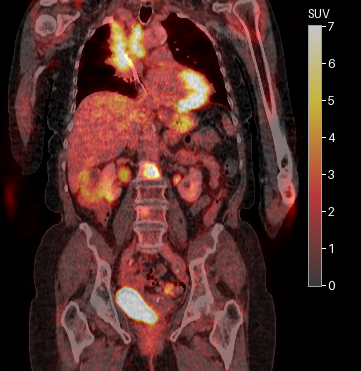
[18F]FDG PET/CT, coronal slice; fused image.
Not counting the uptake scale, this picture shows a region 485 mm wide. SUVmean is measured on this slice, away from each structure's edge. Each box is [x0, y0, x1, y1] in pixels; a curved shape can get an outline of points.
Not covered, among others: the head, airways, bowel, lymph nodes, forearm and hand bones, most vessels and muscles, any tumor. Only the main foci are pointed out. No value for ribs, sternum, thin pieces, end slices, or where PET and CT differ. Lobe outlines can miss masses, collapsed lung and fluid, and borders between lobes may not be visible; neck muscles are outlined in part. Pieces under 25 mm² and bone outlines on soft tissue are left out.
The plane lies in the middle of the trunk.
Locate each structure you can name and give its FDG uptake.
| Structure | Location | Uptake |
|---|---|---|
| left adrenal gland | [162, 142, 174, 158] | - |
| right adrenal gland | [127, 150, 132, 153] | - |
| urinary bladder | [119, 292, 140, 308] | peak above SUV 7, the top of the scale |
| left kidney | [177, 167, 201, 201] | SUVmean 2.3 |
| right kidney | [101, 163, 121, 199] | SUVmean 2.9 |
| liver | [67, 92, 136, 192] and [140, 118, 146, 125] | SUVmean 2.4 |
| left lower lobe | [210, 94, 229, 108] | - |
| right lower lobe | [77, 73, 136, 104] | SUVmean 0.5 |
| right middle lobe | [90, 66, 132, 87] | SUVmean 0.6 |
| left upper lobe | [162, 15, 225, 93] | SUVmean 0.6 |
| right upper lobe | [79, 24, 109, 72] | SUVmean 0.4 |
| pancreas | [166, 129, 179, 143] | SUVmean 2.2 |
| spleen | [222, 114, 232, 134] | - |
| stomach | [161, 111, 198, 132] | SUVmean 3.6 |
| myocardium | outline 185,67 194,69 204,75 211,86 211,95 208,100 197,108 183,108 171,102 171,99 173,99 182,103 191,103 196,101 203,93 203,86 198,78 192,74 179,74 180,69 | SUVmean 5.8 |
| left atrium | [147, 69, 177, 95] | SUVmean 2.0 |
| right atrium | [140, 86, 160, 102] | SUVmean 2.6 |
| left ventricle | [171, 75, 202, 102] | SUVmean 4.7 |
| aorta | [141, 124, 158, 156] and [141, 28, 165, 48] | SUVmean 1.9 |
| left iliac vein | [160, 244, 184, 273] | SUVmean 1.7 |
| right iliac vein | [121, 244, 133, 267] | - |
| inferior vena cava | outline 141,97 156,103 156,106 146,117 142,117 139,120 136,147 130,149 127,145 127,137 130,127 137,119 136,103 | SUVmean 2.2 |
| portal and splenic vein | [164, 137, 167, 141] | - |
| pulmonary artery | [145, 47, 167, 65] | SUVmean 1.8 |
| left gluteus medius | [212, 230, 243, 297] | SUVmean 0.9 |
| right gluteus medius | [59, 229, 89, 304] | SUVmean 0.7 |
| left gluteus minimus | outline 205,264 210,264 211,266 212,278 214,279 214,284 219,290 221,297 216,297 210,288 | - |
| right gluteus minimus | outline 91,264 94,264 95,272 92,291 87,299 77,301 86,288 90,278 | - |
| left psoas | [166, 184, 184, 241] | SUVmean 0.8 |
| left iliacus | [188, 234, 209, 258] | SUVmean 1.0 |
| right psoas | [112, 185, 133, 243] | SUVmean 0.7 |
| right iliacus | [93, 230, 113, 261] | SUVmean 1.0 |
| left ilium, acetabulum and ischium | outline 215,223 222,225 222,228 217,236 214,250 209,252 203,260 204,274 212,301 204,304 200,309 200,316 188,321 179,330 175,340 171,340 169,338 171,332 179,328 183,321 192,288 189,264 191,260 198,259 205,252 206,247 212,246 211,230 | SUVmean 1.0 |
| right ilium, acetabulum and ischium | outline 80,223 88,225 92,232 92,243 99,256 109,266 109,293 111,294 111,301 118,320 118,327 129,335 130,340 126,344 121,335 112,327 112,324 97,314 95,307 91,303 91,292 95,282 97,262 93,251 87,244 85,232 79,228 | SUVmean 0.6 |
| right clavicle | [62, 0, 66, 1] | - |
| left femur | [199, 300, 242, 370] | SUVmean 0.7 |
| right femur | [61, 302, 92, 361] | SUVmean 0.7 |
| left humerus | outline 237,0 254,0 258,7 257,31 267,64 278,126 290,156 292,170 290,181 287,183 277,183 279,167 276,150 263,104 257,73 246,32 232,10 | SUVmean 0.9 |
| right humerus | [35, 15, 55, 36] | SUVmean 0.8 |
| left scapula | [213, 2, 231, 12] | SUVmean 0.7 |
| right scapula | [54, 9, 78, 35] and [40, 0, 56, 6] | SUVmean 1.2 |
| vertebrae (parts of four levels) | [133, 161, 161, 181] and [135, 185, 165, 201] and [135, 206, 167, 224] and [134, 227, 164, 246] | SUVmean 1.6 outside the focus |
| right ribs | [103, 17, 111, 23] and [87, 30, 93, 36] and [79, 45, 83, 53] and [75, 62, 78, 68] and [73, 77, 76, 83] and [73, 90, 76, 96] and [71, 103, 75, 111] and [68, 120, 72, 130] and [63, 139, 66, 147] and [62, 161, 64, 168] and [65, 185, 66, 190] | - |
| left ribs | [177, 15, 187, 18] and [196, 24, 203, 31] and [209, 36, 214, 44] and [215, 52, 220, 59] and [220, 67, 224, 76] and [225, 84, 229, 91] and [227, 97, 231, 106] and [232, 116, 236, 123] and [237, 133, 240, 141] and [239, 159, 241, 168] | - |
Increased uptake in or close to the urinary bladder lies at [116, 287, 157, 323]; peak above SUV 7, the top of the scale. On PET there is increased uptake at [98, 189, 111, 199] and [119, 171, 128, 179], in or next to the right kidney (highest among them: peak SUV 4.8 in this picture).
An area of increased uptake lies in the chest, right of the midline, next to the aorta, covering [109, 21, 144, 70]; peak above SUV 7, the top of the scale. There is a focus of increased uptake in the spine (peak above SUV 7, the top of the scale), at [143, 165, 159, 177].
Further areas of uptake in the abdomen or pelvis: [165, 289, 168, 291]; peak SUV 4.6 in this picture.